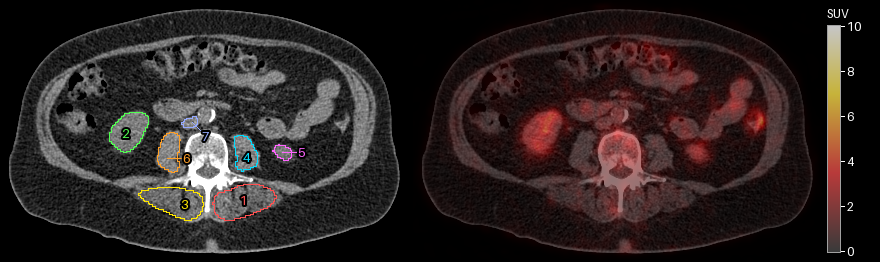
18F-FDG PET/CT, transverse slice; left: CT; right: fused PET/CT.
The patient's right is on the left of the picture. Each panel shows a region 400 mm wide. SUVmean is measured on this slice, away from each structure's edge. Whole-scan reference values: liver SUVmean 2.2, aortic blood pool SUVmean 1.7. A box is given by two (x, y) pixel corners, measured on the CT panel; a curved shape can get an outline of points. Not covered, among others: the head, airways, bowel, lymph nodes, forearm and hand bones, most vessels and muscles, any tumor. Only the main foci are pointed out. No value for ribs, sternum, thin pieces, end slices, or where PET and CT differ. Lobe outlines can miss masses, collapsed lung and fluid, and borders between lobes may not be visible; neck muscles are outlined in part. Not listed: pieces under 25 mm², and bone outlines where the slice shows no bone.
Abdomen.
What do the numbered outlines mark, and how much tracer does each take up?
1: left deep back muscles, SUVmean about 0.7
2: right kidney, SUVmean about 3.1, above the liver
3: right deep back muscles, SUVmean about 0.8
4: left psoas, SUVmean about 0.7
5: left kidney
6: right psoas, SUVmean about 0.6
7: inferior vena cava
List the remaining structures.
Aorta: (198, 108)-(214, 121)
Vertebra: outline (200, 132) (216, 133) (223, 138) (227, 145) (228, 169) (235, 175) (251, 178) (250, 181) (226, 181) (225, 184) (217, 181) (208, 195) (208, 211) (204, 211) (206, 190) (202, 184) (172, 181) (188, 174) (184, 148) (189, 138); SUVmean about 2.0
On PET there is increased uptake at (130, 114)-(138, 132), in or next to the right kidney (peak SUV 4.6 in this picture).
There is also increased uptake at (345, 117)-(350, 125) (peak SUV 5.0 in this picture), outside the named organs.